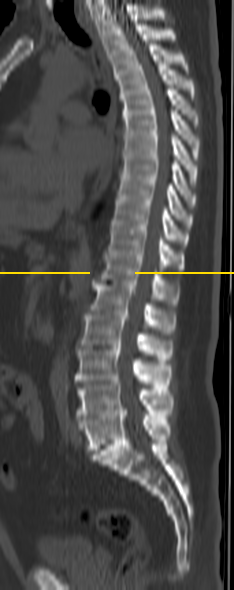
The yellow line on this side view shows where the following axial slice lies.
The line crosses the T12 vertebral body.
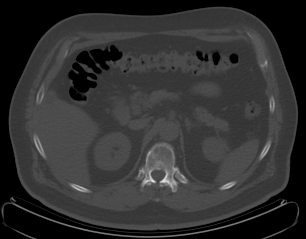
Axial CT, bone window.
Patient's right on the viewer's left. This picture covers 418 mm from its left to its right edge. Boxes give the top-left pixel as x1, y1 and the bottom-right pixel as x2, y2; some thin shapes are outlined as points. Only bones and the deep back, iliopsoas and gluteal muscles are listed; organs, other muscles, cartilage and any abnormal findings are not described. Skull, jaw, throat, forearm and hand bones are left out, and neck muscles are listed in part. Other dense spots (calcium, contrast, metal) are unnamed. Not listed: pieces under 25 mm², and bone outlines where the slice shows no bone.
T12: x1=140 y1=143 x2=177 y2=191. Left rib 8 at x1=261 y1=61 x2=266 y2=67. Left rib 9: x1=270 y1=96 x2=274 y2=112. Left rib 10 at x1=259 y1=140 x2=270 y2=159. The left rib 11 is at x1=219 y1=182 x2=235 y2=189. Left rib 12: x1=175 y1=169 x2=188 y2=183. The right rib 9 is at x1=36 y1=85 x2=43 y2=103. The right rib 10 is at x1=33 y1=134 x2=44 y2=157. The right rib 11 is at x1=69 y1=183 x2=90 y2=192. Right rib 12 at x1=138 y1=170 x2=142 y2=178. Left paraspinal muscles: x1=162 y1=187 x2=214 y2=209. Right paraspinal muscles: x1=100 y1=185 x2=152 y2=207.